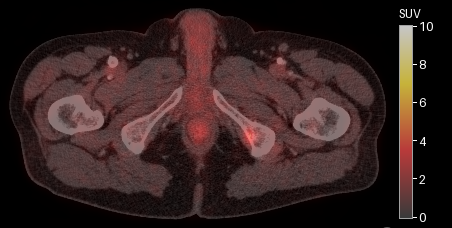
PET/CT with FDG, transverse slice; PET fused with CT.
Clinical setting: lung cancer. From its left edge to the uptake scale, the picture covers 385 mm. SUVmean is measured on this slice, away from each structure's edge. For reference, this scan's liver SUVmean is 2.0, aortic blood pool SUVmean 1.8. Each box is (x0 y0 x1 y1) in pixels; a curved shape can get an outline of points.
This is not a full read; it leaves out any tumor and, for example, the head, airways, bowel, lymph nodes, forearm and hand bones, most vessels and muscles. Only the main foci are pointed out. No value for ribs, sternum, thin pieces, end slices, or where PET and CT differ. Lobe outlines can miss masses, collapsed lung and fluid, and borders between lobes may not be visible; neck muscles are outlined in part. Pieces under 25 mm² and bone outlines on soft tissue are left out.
The slice passes through the pelvis.
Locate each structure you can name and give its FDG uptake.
Left gluteus maximus, (230 149 353 198), mean SUV 0.6. Right gluteus maximus, (45 145 169 192), mean SUV 0.6. Left iliopsoas muscle at (301 86 313 99). Left ischiopubic ramus and ischium outline 213,88 251,122 272,129 275,138 269,152 263,156 251,153 250,140 214,102: mean SUV 1.6. The right ischiopubic ramus and ischium are at outline 179,86 183,88 181,98 153,123 141,152 134,153 122,139 122,128 155,111, mean SUV 1.1. Left femur (294 97 349 140): mean SUV 0.8. Right femur (48 94 102 133): mean SUV 0.8.